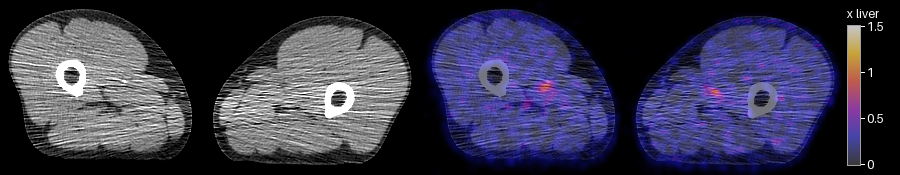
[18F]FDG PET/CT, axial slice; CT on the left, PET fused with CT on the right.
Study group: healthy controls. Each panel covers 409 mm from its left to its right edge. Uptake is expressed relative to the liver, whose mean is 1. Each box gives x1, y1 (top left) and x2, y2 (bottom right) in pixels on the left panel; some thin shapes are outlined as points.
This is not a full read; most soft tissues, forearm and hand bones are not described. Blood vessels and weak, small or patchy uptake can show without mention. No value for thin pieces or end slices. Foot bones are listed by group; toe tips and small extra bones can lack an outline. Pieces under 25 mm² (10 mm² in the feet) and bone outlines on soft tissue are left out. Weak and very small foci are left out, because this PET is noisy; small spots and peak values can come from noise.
Thigh level.
Outlined structures:
Left femur: x1=324 y1=82 x2=354 y2=118; mean uptake 0.1 times the liver's
Right femur: x1=55 y1=59 x2=86 y2=96; mean uptake 0.1 times the liver's